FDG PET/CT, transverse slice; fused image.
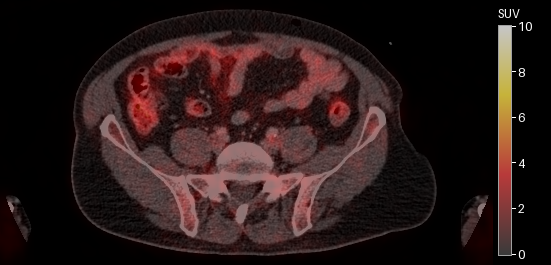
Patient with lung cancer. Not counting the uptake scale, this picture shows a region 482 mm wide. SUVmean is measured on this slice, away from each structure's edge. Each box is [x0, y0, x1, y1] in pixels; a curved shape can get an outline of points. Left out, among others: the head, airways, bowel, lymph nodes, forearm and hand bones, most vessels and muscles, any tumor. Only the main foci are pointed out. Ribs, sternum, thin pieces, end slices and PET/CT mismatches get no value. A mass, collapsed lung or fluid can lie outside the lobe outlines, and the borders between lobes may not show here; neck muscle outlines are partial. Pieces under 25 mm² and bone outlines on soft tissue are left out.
Pelvic level.
Outlined structures:
Left iliac artery: [268, 128, 278, 136]
Right iliac artery: [217, 128, 225, 136]
Left iliac vein: [262, 138, 278, 153]
Right iliac vein: [211, 137, 224, 151]
Left paraspinal muscles: [249, 206, 287, 242]; mean SUV 0.6
Right paraspinal muscles: [202, 203, 238, 241]; mean SUV 0.6
Left gluteus maximus: [322, 215, 338, 225]
Right gluteus maximus: [145, 214, 173, 230]
Left gluteus medius: [315, 131, 385, 214]; mean SUV 0.6
Right gluteus medius: outline 103,138 170,192 178,209 174,216 166,216 138,201 118,182 103,159 100,150; mean SUV 0.6
Left iliopsoas muscle: [277, 114, 364, 171]; mean SUV 0.8
Right iliopsoas muscle: [138, 129, 208, 173]; mean SUV 0.9
Left iliac bone: outline 371,106 381,109 384,124 370,142 322,181 311,202 308,217 311,225 295,236 292,215 303,178 321,174 339,164 357,144; mean SUV 1.5
Right iliac bone: outline 109,114 116,118 128,145 149,165 172,177 184,175 198,218 194,236 189,236 180,227 179,205 165,181 102,133 100,126; mean SUV 1.5
Sacrum: [186, 168, 302, 199]; mean SUV 1.4
Vertebra: [219, 143, 270, 162] and [266, 195, 274, 201] and [235, 205, 247, 222]